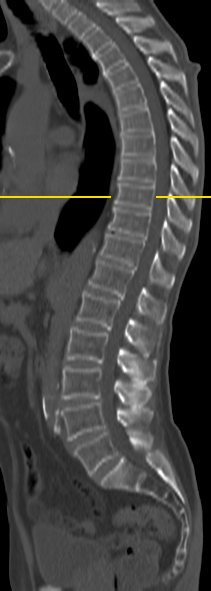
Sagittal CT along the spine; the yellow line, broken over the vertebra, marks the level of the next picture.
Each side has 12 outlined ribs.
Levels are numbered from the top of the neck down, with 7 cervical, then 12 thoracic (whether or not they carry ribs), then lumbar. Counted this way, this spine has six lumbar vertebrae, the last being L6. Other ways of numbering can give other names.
The line crosses the T10 vertebral body.
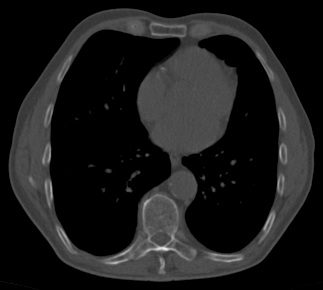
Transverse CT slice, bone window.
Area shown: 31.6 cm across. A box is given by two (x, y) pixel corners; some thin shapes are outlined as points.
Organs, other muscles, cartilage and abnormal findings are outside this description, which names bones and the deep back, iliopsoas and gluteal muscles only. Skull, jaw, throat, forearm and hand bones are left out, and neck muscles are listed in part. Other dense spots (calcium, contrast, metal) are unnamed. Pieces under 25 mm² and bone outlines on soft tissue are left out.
Anatomy:
- Part of T9: (160, 256)-(164, 272)
- T10 vertebra: (135, 194)-(193, 259)
- Left 5th rib: (257, 53)-(273, 81)
- Left 6th rib: (279, 110)-(285, 130)
- Left 7th rib: (279, 143)-(285, 164)
- Left 8th rib: (277, 174)-(284, 195)
- Left 9th rib: (259, 211)-(275, 243)
- Left 10th rib: (205, 251)-(242, 261) and (178, 232)-(183, 238)
- Right 5th rib: (57, 56)-(71, 82)
- Right 6th rib: (45, 105)-(53, 126)
- Right 7th rib: (43, 143)-(50, 164)
- Right 8th rib: (45, 180)-(51, 207)
- Right 9th rib: (56, 225)-(76, 253)
- Right 10th rib: outline (140, 236) (142, 236) (142, 239) (130, 258) (119, 263) (105, 263) (103, 261) (126, 251)
- Sternum: (150, 22)-(186, 36)
- Left deep back muscles: (166, 254)-(210, 272)
- Right deep back muscles: (128, 254)-(158, 270)